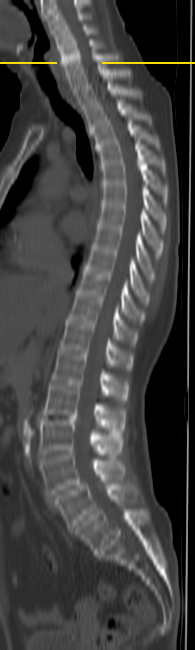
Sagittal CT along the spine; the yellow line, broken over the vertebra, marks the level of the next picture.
The line crosses the C6 vertebral body.
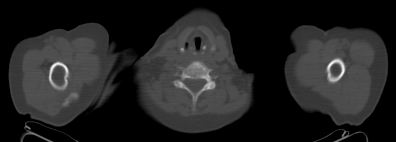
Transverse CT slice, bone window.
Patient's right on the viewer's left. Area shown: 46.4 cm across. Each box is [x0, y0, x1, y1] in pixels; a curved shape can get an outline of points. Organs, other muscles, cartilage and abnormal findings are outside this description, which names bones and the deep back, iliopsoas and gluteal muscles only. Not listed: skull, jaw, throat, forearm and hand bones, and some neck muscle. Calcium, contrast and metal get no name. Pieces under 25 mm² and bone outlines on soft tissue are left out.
Part of C5: [193, 62, 201, 65]. C6 vertebra at [173, 64, 216, 81] and [177, 82, 214, 104]. Part of C7 at [173, 80, 185, 86]. Left humerus at [326, 57, 345, 82]. Right humerus at [49, 61, 68, 90]. Left deep back muscles (part): [199, 92, 221, 110]. Right deep back muscles (part) at [166, 90, 187, 109].